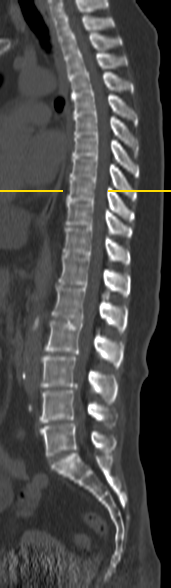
Sagittal CT along the spine; the yellow line, broken over the vertebra, marks the level of the next picture.
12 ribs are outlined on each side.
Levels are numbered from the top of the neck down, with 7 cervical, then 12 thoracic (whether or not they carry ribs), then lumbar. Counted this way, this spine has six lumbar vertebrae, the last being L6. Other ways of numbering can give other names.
Level: T10.
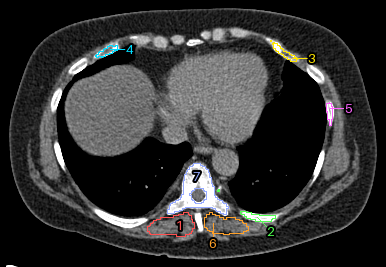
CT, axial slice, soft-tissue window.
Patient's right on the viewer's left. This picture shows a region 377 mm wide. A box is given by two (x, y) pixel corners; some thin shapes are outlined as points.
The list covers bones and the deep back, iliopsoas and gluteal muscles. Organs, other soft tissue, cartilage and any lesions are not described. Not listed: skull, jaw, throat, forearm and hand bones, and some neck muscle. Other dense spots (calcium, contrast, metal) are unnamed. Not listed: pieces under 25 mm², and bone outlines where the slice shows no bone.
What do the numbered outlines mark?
1: right paraspinal muscles
2: left rib 10
3: left rib 6
4: right rib 6
5: left rib 8
6: left paraspinal muscles
7: T10
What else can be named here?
Part of T9: (195, 212)-(202, 228)
Left rib 7: (307, 66)-(323, 82)
Left rib 9: (310, 152)-(323, 184)
Right rib 7: (69, 58)-(85, 74)
Right rib 8: (52, 89)-(60, 111)
Right rib 9: (55, 143)-(65, 170)
Right rib 10: outline (95, 209) (118, 219) (146, 220) (132, 227) (123, 227) (99, 216)